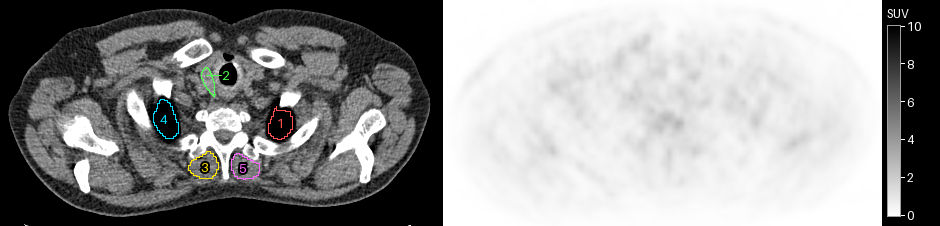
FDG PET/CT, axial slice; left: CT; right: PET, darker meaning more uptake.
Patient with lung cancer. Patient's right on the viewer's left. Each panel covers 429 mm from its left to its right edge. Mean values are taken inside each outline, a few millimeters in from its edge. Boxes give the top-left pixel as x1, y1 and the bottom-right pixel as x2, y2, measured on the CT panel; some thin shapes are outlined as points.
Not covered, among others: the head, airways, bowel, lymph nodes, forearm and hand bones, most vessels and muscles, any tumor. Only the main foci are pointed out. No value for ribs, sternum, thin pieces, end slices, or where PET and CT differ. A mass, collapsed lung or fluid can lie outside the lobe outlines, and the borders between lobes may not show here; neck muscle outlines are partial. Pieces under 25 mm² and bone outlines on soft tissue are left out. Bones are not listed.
Lower neck and top of the chest.
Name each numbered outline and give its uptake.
1: left upper lobe
2: right thyroid lobe
3: right deep back muscles, SUVmean about 0.8
4: right upper lobe
5: left deep back muscles, SUVmean about 0.8
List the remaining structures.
Left thyroid lobe: x1=242 y1=74 x2=250 y2=88